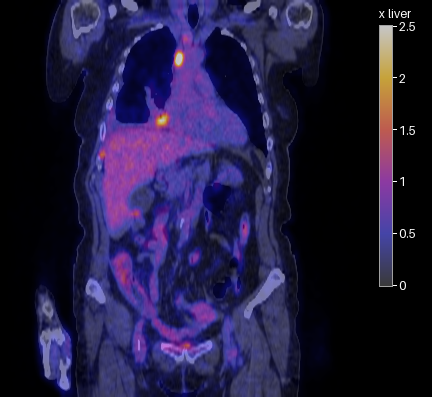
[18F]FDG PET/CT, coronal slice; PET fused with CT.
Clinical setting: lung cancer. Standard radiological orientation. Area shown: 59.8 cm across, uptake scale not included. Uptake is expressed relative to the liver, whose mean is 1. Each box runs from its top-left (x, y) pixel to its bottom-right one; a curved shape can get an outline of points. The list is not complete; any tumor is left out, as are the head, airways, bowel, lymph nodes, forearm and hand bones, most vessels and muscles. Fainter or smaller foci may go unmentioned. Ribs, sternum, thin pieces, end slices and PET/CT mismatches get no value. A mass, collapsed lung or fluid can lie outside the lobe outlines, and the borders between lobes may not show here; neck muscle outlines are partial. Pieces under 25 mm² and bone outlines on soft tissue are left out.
The plane lies in the front part of the trunk.
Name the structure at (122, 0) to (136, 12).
Right clavicle.
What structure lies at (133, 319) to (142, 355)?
Right external iliac or femoral artery.
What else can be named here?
Left external iliac or femoral vein: (222, 325) to (230, 355)
Right atrium: (165, 94) to (191, 130); mean uptake 0.7 times the liver's
Right middle lobe: (117, 84) to (146, 121); mean uptake 0.3 times the liver's
Liver: (101, 131) to (213, 240); here 0.9 times the whole liver's mean
Left humerus: (286, 0) to (312, 27); mean uptake 0.1 times the liver's
Pancreas: (165, 166) to (193, 199) and (195, 163) to (209, 183); mean uptake 0.5 times the liver's
Right ventricle: (184, 119) to (211, 140); mean uptake 0.6 times the liver's
Left gluteus minimus: (263, 291) to (277, 315)
Right iliopsoas: (107, 300) to (132, 346); mean uptake 0.3 times the liver's
Left clavicle: (245, 3) to (257, 12)
Left ribs: (221, 28) to (232, 37) and (241, 44) to (246, 49) and (250, 56) to (253, 65) and (254, 75) to (258, 83) and (258, 94) to (262, 102) and (263, 113) to (268, 127) and (267, 138) to (271, 149) and (266, 163) to (271, 171)
Right humerus: (71, 0) to (99, 37); mean uptake 0.2 times the liver's
Left thyroid lobe: (198, 0) to (203, 18)
Left lower lobe: (250, 122) to (265, 152)
Right femoral vein: (141, 338) to (145, 355)
Right scapula: (109, 6) to (115, 18)
Left scapula: (269, 9) to (276, 18)
Left upper lobe: (206, 28) to (261, 130); mean uptake 0.2 times the liver's
Left pubic bone: (185, 341) to (211, 362); mean uptake 0.6 times the liver's
Myocardium: outline (206, 103) (221, 103) (222, 106) (227, 106) (232, 113) (236, 113) (239, 116) (246, 128) (246, 140) (242, 146) (224, 146) (218, 140) (212, 140) (205, 130) (201, 130) (196, 119) (202, 119) (203, 122) (207, 122) (208, 127) (221, 141) (228, 141) (229, 144) (238, 144) (243, 137) (239, 122) (229, 112) (224, 112) (223, 108) (216, 108) (215, 112) (207, 112); mean uptake 0.7 times the liver's
Right ilium: (86, 278) to (104, 302); mean uptake 0.4 times the liver's
Portal and splenic vein: (190, 172) to (195, 177) and (166, 175) to (172, 177)
Aorta: (180, 50) to (203, 108) and (180, 209) to (189, 240); mean uptake 0.7 times the liver's
Left external iliac or femoral artery: (224, 319) to (231, 330)
Right common iliac artery: (178, 241) to (181, 246)
Left femoral artery: (231, 341) to (235, 355)
Left ilium: outline (273, 269) (279, 269) (283, 275) (283, 280) (280, 281) (278, 287) (273, 288) (265, 299) (262, 299) (261, 302) (256, 302) (252, 306) (249, 318) (246, 318) (244, 309) (261, 293); mean uptake 0.3 times the liver's
Pulmonary artery: (194, 72) to (213, 99); mean uptake 0.7 times the liver's
Stomach: (220, 159) to (242, 183); mean uptake 0.5 times the liver's
Right upper lobe: (124, 28) to (173, 105); mean uptake 0.3 times the liver's
Left iliopsoas: (231, 284) to (262, 352); mean uptake 0.3 times the liver's
Left gluteus medius: (277, 306) to (280, 315)
Right pubic bone: (161, 344) to (183, 362); mean uptake 0.7 times the liver's
Gallbladder: (130, 188) to (153, 215); mean uptake 0.3 times the liver's
Right ribs: (151, 25) to (161, 30) and (134, 38) to (140, 43) and (124, 47) to (129, 55) and (119, 63) to (123, 74) and (113, 84) to (118, 93) and (106, 100) to (112, 108) and (100, 122) to (104, 140)
Urinary bladder: (181, 341) to (189, 349)
Left ventricle: (196, 106) to (242, 143); mean uptake 0.6 times the liver's
Right thyroid lobe: (183, 0) to (186, 15)
There is a focus of increased uptake in the chest, right of the midline, next to the aorta and the right upper lobe (peak above 2.5 times the liver's mean, the top of the scale), at (174, 50) to (182, 65). A focus of increased uptake lies in the chest, right of the midline, next to the right atrium, at (156, 116) to (165, 124); peak above 2.5 times the liver's mean, the top of the scale.